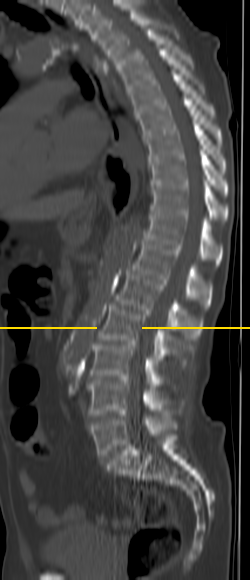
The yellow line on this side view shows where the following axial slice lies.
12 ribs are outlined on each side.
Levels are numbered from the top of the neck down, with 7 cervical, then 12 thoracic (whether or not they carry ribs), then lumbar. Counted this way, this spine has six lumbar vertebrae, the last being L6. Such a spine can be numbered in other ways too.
The line runs through the body of L3.
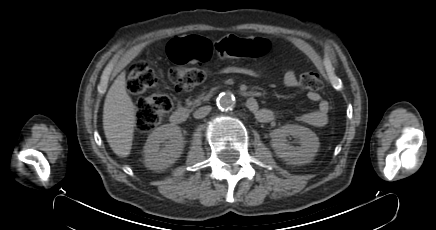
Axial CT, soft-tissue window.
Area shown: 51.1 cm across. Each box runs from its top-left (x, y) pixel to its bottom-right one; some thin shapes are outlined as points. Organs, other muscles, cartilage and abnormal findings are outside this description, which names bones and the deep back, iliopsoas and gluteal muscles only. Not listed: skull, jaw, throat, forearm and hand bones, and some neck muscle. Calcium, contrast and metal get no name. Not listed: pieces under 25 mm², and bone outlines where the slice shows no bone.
The part of L2 is at outline (241, 169) (247, 175) (236, 181) (232, 189) (232, 200) (228, 201) (229, 184) (225, 178) (219, 178) (220, 172) (225, 170) (230, 176) (234, 177). L3 vertebra at outline (221, 117) (236, 119) (244, 127) (246, 152) (270, 169) (250, 161) (249, 165) (253, 170) (250, 177) (237, 162) (241, 153) (234, 148) (223, 148) (215, 153) (215, 157) (223, 163) (217, 177) (211, 177) (212, 168) (209, 165) (195, 170) (187, 169) (211, 156) (208, 127). Right 11th rib: (95, 132) to (100, 144). Right 12th rib at (124, 168) to (132, 175). Left humerus: (384, 128) to (422, 178). The right humerus is at (19, 149) to (49, 179). The left deep back muscles are at (238, 171) to (299, 204). The right deep back muscles are at (162, 173) to (224, 204). The left psoas is at (253, 133) to (272, 162). Right psoas at (188, 132) to (204, 162).